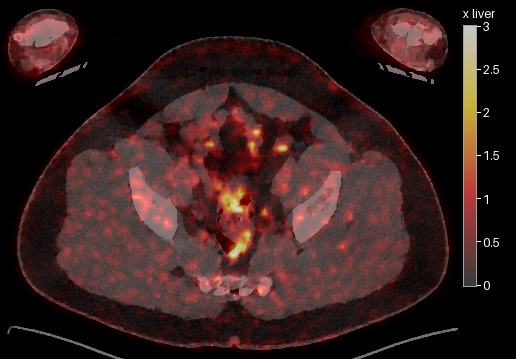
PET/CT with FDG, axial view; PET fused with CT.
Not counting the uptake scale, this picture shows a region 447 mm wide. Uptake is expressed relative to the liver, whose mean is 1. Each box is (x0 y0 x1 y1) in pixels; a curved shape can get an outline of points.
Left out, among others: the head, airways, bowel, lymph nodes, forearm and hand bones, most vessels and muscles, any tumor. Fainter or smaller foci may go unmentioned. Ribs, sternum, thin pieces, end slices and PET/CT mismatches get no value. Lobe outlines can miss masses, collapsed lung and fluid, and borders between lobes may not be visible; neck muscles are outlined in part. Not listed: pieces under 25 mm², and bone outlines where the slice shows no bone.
Pelvic level.
Left external iliac artery: (283 156 295 168). Right external iliac artery at (177 158 187 169). The left external iliac vein is at (271 167 282 194). Right external iliac vein at (185 169 198 185). Left gluteus maximus, (265 235 404 315), mean uptake 0.3 times the liver's. Right gluteus maximus (62 244 202 315): mean uptake 0.3 times the liver's. The left gluteus medius is at (310 161 401 263), mean uptake 0.3 times the liver's. The right gluteus medius is at (66 164 136 257), mean uptake 0.3 times the liver's. The left gluteus minimus is at (328 169 361 232), mean uptake 0.3 times the liver's. Right gluteus minimus, outline 108,166 116,167 122,173 128,203 153,235 128,228 109,209 105,183, mean uptake 0.2 times the liver's. Left iliopsoas (280 139 344 202): mean uptake 0.4 times the liver's. Right iliopsoas (122 141 187 202): mean uptake 0.3 times the liver's. Left ilium (292 171 340 242): mean uptake 0.5 times the liver's. Right ilium (129 166 176 239): mean uptake 0.6 times the liver's. Sacrum, (198 277 271 296), mean uptake 0.6 times the liver's.
There is increased uptake outside the named organs at (229 242 245 257) and (245 232 249 238) (brightest of these: peak over 3 x liver, where the scale ends). Uptake is also increased at (224 195 242 211) (peak over 3 x liver, where the scale ends).